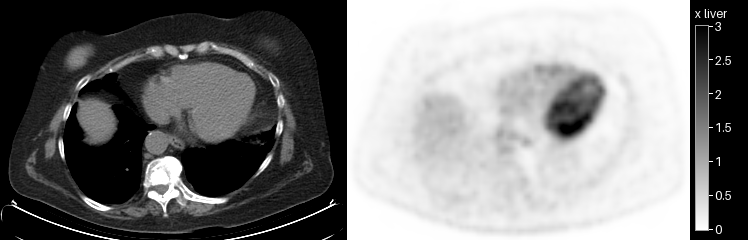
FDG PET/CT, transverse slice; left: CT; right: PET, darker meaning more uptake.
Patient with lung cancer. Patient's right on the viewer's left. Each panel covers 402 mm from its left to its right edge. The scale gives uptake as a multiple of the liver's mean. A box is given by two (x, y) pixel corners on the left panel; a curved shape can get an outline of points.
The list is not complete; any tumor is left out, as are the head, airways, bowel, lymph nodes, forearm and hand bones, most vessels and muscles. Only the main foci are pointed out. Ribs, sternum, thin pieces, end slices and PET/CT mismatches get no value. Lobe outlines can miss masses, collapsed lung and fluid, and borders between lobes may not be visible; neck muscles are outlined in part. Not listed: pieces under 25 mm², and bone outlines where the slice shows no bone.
Lower chest and upper abdomen.
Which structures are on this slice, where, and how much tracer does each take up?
On this slice:
- Liver: (78, 101)-(113, 138); here 0.8 times the whole liver's mean
- Left lower lobe: (182, 138)-(273, 196); mean uptake 0.4 times the liver's
- Right lower lobe: (64, 104)-(154, 203); mean uptake 0.5 times the liver's
- Right middle lobe: (81, 74)-(122, 94)
- Left upper lobe: (260, 127)-(273, 139)
- Myocardium: outline (235, 74) (248, 76) (256, 87) (251, 112) (232, 135) (218, 140) (204, 139) (195, 128) (213, 131) (228, 124) (244, 106) (250, 93) (250, 85) (245, 80) (231, 83) (195, 112) (191, 119) (188, 107) (214, 85); mean uptake 1.5 times the liver's
- Right atrium: (142, 77)-(183, 120); mean uptake 0.8 times the liver's
- Left ventricle: (192, 81)-(249, 130); mean uptake 2.1 times the liver's
- Right ventricle: (168, 63)-(235, 105); mean uptake 0.9 times the liver's
- Aorta: (145, 130)-(167, 155); mean uptake 0.8 times the liver's
- Inferior vena cava: (148, 113)-(168, 123)
- Left deep back muscles: (168, 202)-(204, 215); mean uptake 0.3 times the liver's
- Right deep back muscles: (130, 201)-(160, 215); mean uptake 0.4 times the liver's
- Vertebrae (parts of two levels): (145, 157)-(170, 186) and (163, 180)-(177, 196) and (148, 193)-(177, 211) and (178, 195)-(186, 204)
- Right ribs: (76, 77)-(88, 90) and (63, 105)-(70, 120) and (59, 140)-(63, 160) and (84, 198)-(111, 210)
- Left ribs: (249, 63)-(257, 70) and (267, 71)-(278, 87) and (278, 93)-(284, 107) and (276, 122)-(281, 135) and (255, 156)-(271, 176) and outline (178, 180) (195, 195) (226, 199) (222, 202) (211, 203) (186, 198) (176, 184)